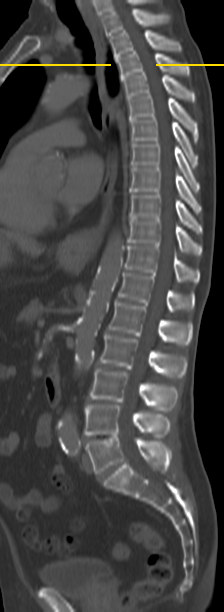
The yellow line on this side view shows where the following axial slice lies.
Level: T3.
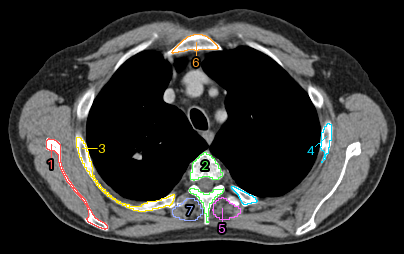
CT, axial slice, soft-tissue window.
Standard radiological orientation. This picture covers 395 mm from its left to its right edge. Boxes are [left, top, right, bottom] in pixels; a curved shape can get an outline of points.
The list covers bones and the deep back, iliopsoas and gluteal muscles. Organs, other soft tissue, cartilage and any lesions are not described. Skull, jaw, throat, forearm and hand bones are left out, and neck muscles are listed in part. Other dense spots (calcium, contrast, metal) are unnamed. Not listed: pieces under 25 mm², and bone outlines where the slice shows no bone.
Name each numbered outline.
1: right scapula
2: T3 vertebra
3: right 4th rib
4: left 4th rib
5: left deep back muscles
6: sternum
7: right deep back muscles
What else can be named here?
Part of T4: [229, 197, 238, 203] and [176, 197, 185, 203]
Left 2nd rib: [254, 43, 275, 60]
Left 3rd rib: [309, 88, 322, 107]
Right 2nd rib: [115, 44, 146, 70]
Right 3rd rib: [78, 91, 92, 117]
Left scapula: outline 355,142 359,143 360,152 347,161 336,188 316,211 314,226 298,233 297,230 311,218 316,207 336,184 345,162 347,148